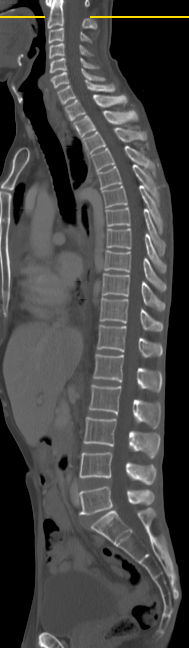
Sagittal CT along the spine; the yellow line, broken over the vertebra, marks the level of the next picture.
The line runs through the body of C2.
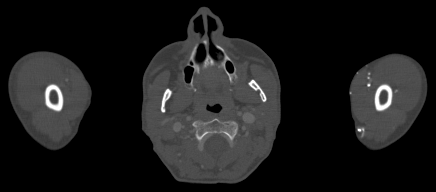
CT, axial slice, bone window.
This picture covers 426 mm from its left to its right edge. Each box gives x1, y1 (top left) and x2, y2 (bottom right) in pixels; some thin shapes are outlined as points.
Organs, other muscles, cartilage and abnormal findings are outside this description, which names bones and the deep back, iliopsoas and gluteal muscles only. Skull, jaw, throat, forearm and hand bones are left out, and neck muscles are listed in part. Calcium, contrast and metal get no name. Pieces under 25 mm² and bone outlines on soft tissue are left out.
C2 vertebra at x1=192 y1=119 x2=237 y2=141. Left humerus: x1=374 y1=83 x2=393 y2=111. Right humerus at x1=44 y1=83 x2=63 y2=112.